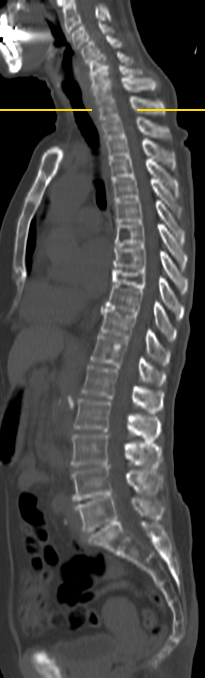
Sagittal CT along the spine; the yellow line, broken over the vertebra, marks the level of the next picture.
The slice is at T1.
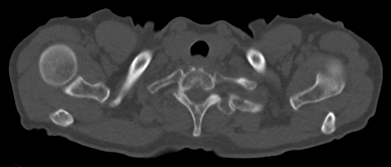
Transverse CT slice, bone window.
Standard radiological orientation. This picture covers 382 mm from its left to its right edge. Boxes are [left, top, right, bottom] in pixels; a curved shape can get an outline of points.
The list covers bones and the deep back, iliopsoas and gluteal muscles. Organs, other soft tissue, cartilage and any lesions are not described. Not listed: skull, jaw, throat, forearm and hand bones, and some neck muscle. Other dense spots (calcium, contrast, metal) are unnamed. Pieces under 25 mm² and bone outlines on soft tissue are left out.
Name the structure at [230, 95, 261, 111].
Left 2nd rib.
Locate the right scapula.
At [62, 74, 109, 103] and [49, 108, 72, 126].
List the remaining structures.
T1 vertebra: outline 192,67 211,75 214,86 211,89 201,86 185,89 183,93 187,99 200,104 212,95 217,100 204,111 198,136 193,134 195,123 187,107 174,94 165,94 167,90 177,89 185,72
Right deep back muscles: [161, 104, 189, 130]
Right humerus: [38, 43, 78, 89]
Left 1st rib: [223, 77, 255, 89]
Part of T2: [213, 94, 234, 114]
Left humerus: [319, 57, 346, 82]
Right clavicle: outline 144,51 150,53 147,65 121,101 110,106 108,102 117,94 132,62
Right 1st rib: [148, 73, 176, 93]
Left scapula: [289, 72, 345, 109] and [321, 111, 336, 133]
Left clavicle: [247, 49, 266, 76]
Left deep back muscles: [204, 109, 229, 133]